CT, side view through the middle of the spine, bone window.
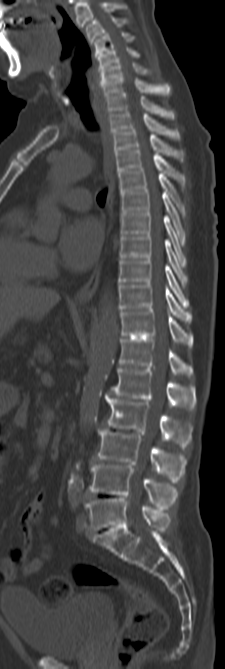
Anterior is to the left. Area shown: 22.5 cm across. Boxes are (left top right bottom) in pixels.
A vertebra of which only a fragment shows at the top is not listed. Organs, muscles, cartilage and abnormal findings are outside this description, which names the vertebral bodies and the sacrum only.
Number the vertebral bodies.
Vertebral bodies, top to bottom:
- C2: (75 3 92 26) (body and dens)
- C3: (87 23 102 40)
- C4: (95 39 104 50)
- C5: (99 52 114 65)
- C6: (102 66 120 79)
- C7: (102 81 120 92)
- T1: (108 96 126 110)
- T2: (110 114 129 129)
- T3: (114 132 136 149)
- T4: (115 151 140 170)
- T5: (118 171 145 191)
- T6: (121 192 149 211)
- T7: (120 213 149 233)
- T8: (120 237 151 257)
- T9: (120 261 151 281)
- T10: (118 285 151 308)
- T11: (121 312 154 335)
- T12: (120 338 154 365)
- L1: (115 369 151 398)
- L2: (109 399 146 430)
- L3: (100 430 139 461)
- L4: (91 465 131 494)
- L5: (89 498 126 527)
- Sacrum and coccyx: (93 519 195 659)